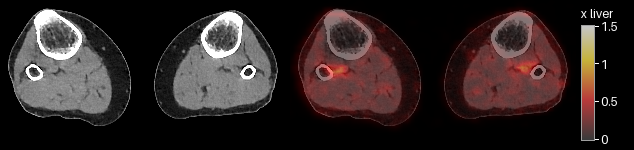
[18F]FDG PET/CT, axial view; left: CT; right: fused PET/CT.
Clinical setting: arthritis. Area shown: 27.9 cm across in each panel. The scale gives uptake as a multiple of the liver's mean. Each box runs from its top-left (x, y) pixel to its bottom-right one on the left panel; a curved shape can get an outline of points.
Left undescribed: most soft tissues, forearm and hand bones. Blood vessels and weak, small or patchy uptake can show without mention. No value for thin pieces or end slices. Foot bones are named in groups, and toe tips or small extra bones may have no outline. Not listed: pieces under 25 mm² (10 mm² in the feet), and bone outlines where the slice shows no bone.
The slice passes through the lower legs.
The left fibula is at (242, 64) to (256, 78). The right fibula is at (27, 64) to (42, 80). The left tibia is at (202, 10) to (242, 58), about 0.1 x liver. Right tibia, (34, 9) to (81, 58), about 0.1 x liver.